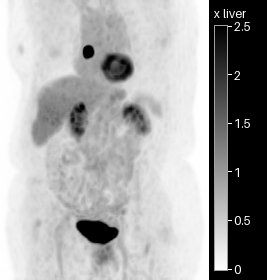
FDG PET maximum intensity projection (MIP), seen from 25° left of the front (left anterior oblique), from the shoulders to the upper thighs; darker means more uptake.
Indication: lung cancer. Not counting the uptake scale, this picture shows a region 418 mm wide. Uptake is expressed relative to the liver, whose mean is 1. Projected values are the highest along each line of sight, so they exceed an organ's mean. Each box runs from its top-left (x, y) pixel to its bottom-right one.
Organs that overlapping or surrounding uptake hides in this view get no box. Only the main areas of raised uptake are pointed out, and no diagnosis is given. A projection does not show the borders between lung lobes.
| Structure | Location | Uptake |
|---|---|---|
| heart | (70, 44) to (134, 85) | peak above 2.5 times the liver's mean, the top of the scale |
| liver | (32, 77) to (114, 153) | projected value about 1.1 x the liver's mean |
| spleen | (125, 92) to (160, 123) | projected value about 0.6 x the liver's mean |
| right kidney | (64, 99) to (92, 143) | peak above 2.5 times the liver's mean, the top of the scale |
| left kidney | (115, 102) to (151, 150) | peak uptake 2.4 times the liver's mean |
| urinary bladder | (74, 219) to (120, 245) | peak above 2.5 times the liver's mean, the top of the scale |
Focal uptake in the right lung field, in or next to the right lower lobe, at (82, 44) to (94, 60): peak above 2.5 times the liver's mean, the top of the scale.